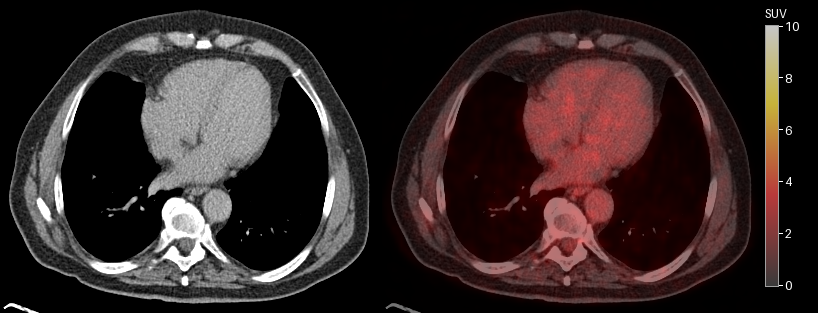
18F-FDG PET/CT, axial view; CT on the left, PET fused with CT on the right.
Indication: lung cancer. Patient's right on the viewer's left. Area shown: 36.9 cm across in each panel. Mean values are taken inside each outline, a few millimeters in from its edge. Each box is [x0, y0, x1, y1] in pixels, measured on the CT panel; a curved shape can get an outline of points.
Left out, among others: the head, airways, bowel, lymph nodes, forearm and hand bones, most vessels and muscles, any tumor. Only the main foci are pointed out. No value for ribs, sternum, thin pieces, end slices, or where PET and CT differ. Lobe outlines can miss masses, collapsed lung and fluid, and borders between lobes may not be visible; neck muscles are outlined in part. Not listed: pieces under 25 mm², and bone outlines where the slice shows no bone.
Thoracic level.
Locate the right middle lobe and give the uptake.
At [69, 72, 146, 151]; SUVmean 0.4.
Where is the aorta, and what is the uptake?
At [203, 189, 231, 220]; SUVmean 2.6.
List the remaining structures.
Sternum: [200, 43, 207, 47]
Right ventricle: [161, 58, 245, 123]; SUVmean 2.2
Left atrium: [173, 143, 226, 179]; SUVmean 2.7
Left lower lobe: [216, 121, 326, 270]; SUVmean 0.7
Right lower lobe: [62, 134, 180, 260]; SUVmean 0.7
Right ribs: outline 87,80 88,80 86,81 85,86 84,86 83,88 81,89 81,94 80,95 80,99 78,100 78,103 77,104 77,108 75,109 75,113 74,114 74,117 72,118 72,122 71,123 71,126 69,127 69,130 68,131 68,133 67,133 65,135 65,137 62,137 62,129 64,128 64,123 66,122 66,118 67,117 67,115 69,114 69,112 70,111 70,107 72,106 73,101 75,100 75,97 76,95 77,95 78,94 78,92 81,90 81,87 83,86 84,84 86,83 86,81 and [55, 177, 63, 213] and [159, 231, 168, 248] and [92, 263, 135, 273]
Left deep back muscles: [192, 261, 234, 283]; SUVmean 1.0
Left ribs: outline 298,69 322,104 328,131 321,125 315,104 293,76 and [323, 178, 334, 217] and [203, 232, 227, 261] and outline 306,251 308,253 302,262 283,276 274,280 253,279 253,277 282,268
Left ventricle: [206, 74, 265, 159]; SUVmean 2.4
Vertebrae (parts of three levels): [163, 201, 185, 239] and [176, 201, 203, 231] and [192, 243, 203, 253] and [170, 248, 177, 253] and outline 169,251 179,257 198,254 203,254 203,257 183,270 174,260 168,257 159,260 and [149, 260, 157, 267] and [183, 275, 186, 285]
Myocardium: outline 246,66 263,72 271,84 271,133 254,156 242,163 232,163 227,160 245,149 263,125 266,106 263,80 257,74 249,73 232,86 225,110 209,127 205,139 199,133 199,121 219,86; SUVmean 2.0
Left upper lobe: [273, 78, 319, 134]; SUVmean 0.4
Right deep back muscles: [138, 263, 178, 282]; SUVmean 1.2
Right atrium: [141, 100, 195, 157]; SUVmean 2.3
Right scapula: [37, 199, 49, 220]